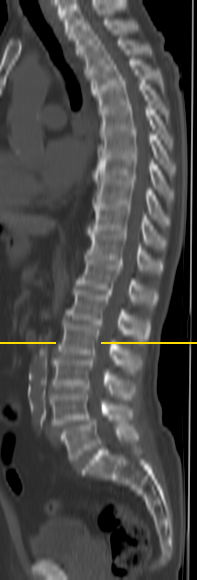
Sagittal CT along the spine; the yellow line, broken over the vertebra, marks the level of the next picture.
Level: L2.
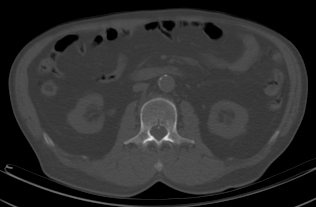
Axial CT, bone window.
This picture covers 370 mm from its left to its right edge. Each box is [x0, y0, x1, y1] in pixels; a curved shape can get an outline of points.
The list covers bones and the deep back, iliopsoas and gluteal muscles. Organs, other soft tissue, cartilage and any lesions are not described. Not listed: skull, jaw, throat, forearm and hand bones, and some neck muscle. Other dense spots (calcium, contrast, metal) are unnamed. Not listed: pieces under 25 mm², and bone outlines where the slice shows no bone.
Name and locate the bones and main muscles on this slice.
[{"structure": "part of L1", "location": "[156, 163, 161, 167]"}, {"structure": "L2 vertebra", "location": "[124, 98, 193, 145]"}, {"structure": "left 11th rib", "location": "[270, 131, 278, 141]"}, {"structure": "right 11th rib", "location": "[43, 134, 53, 146]"}, {"structure": "left deep back muscles", "location": "[165, 145, 221, 182]"}, {"structure": "right deep back muscles", "location": "[93, 147, 153, 184]"}, {"structure": "left psoas", "location": "[180, 103, 197, 135]"}, {"structure": "right psoas", "location": "[120, 105, 134, 135]"}]